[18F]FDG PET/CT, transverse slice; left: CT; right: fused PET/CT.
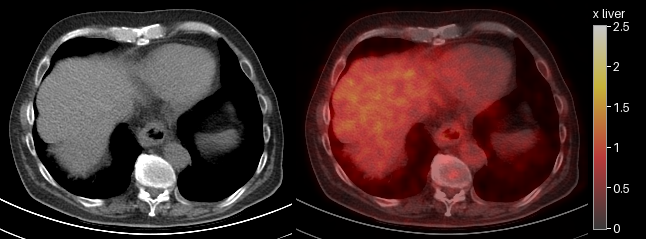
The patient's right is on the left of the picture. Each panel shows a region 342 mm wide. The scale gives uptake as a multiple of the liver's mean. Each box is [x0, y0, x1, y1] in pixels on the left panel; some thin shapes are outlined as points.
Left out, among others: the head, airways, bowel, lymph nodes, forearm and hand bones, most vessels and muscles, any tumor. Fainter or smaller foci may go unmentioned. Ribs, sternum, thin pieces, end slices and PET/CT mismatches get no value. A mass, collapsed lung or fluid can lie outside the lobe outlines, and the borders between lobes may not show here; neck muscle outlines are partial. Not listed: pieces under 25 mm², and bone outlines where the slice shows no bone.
Level of the lung bases and upper abdomen.
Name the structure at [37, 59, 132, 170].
Liver, mean uptake on this slice 1.0 times the whole liver's mean.
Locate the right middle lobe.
Outline 79,38 106,39 115,45 105,50 56,56 46,73 56,51 63,44.
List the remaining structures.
Right ribs: [35, 61, 48, 85] and [27, 105, 33, 124] and [27, 135, 35, 155] and [40, 165, 56, 185] and [81, 198, 102, 206]
Vertebrae (parts of two levels): [136, 156, 174, 187] and [140, 190, 148, 196] and [158, 191, 168, 198] and [140, 196, 166, 215]
Myocardium: [167, 49, 216, 106]
Left upper lobe: [219, 41, 251, 86]
Left lower lobe: [178, 82, 263, 201]; mean uptake 0.2 times the liver's
Inferior vena cava: [112, 101, 132, 118]
Left ventricle: [185, 54, 210, 87]; mean uptake 0.4 times the liver's
Left ribs: [241, 62, 252, 76] and [263, 126, 269, 142] and [257, 154, 266, 172] and [221, 188, 243, 206]
Right deep back muscles: [109, 201, 147, 213]; mean uptake 0.3 times the liver's
Spleen: [210, 132, 232, 143]
Right ventricle: [137, 44, 193, 94]; mean uptake 0.7 times the liver's
Left deep back muscles: [158, 204, 198, 216]; mean uptake 0.3 times the liver's
Sternum: [137, 29, 148, 44]
Aorta: [165, 143, 191, 168]; mean uptake 0.7 times the liver's
Right lower lobe: outline 121,124 126,126 141,150 133,162 126,188 113,196 86,197 70,192 52,177 34,145 35,129 37,136 46,144 45,155 68,178 85,179 111,160 111,135; mean uptake 0.4 times the liver's